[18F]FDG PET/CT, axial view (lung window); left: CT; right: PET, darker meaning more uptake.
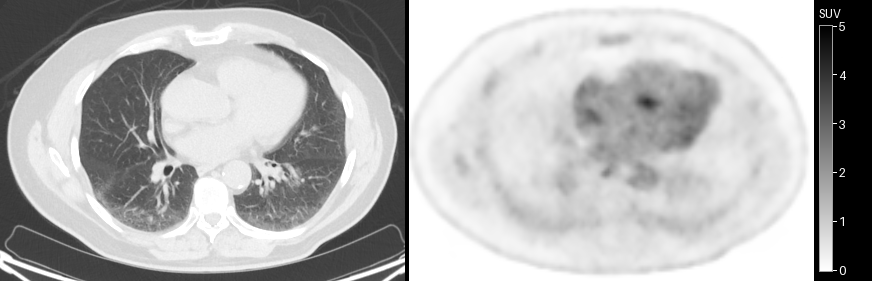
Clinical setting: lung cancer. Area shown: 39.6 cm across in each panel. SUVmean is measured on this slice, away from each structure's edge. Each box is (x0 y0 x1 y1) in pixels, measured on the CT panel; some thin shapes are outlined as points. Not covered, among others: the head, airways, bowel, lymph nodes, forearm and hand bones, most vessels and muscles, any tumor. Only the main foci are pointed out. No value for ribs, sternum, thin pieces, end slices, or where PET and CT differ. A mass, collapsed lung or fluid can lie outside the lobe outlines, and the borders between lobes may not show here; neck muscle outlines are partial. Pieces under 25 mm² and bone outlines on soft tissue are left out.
Chest.
Anatomy and uptake:
Lower lobe of the left lung: (234 152 344 231); mean SUV 0.8
Lower lobe of the right lung: (94 164 197 231); mean SUV 0.9
Middle lobe of the right lung: (79 53 180 171); mean SUV 0.6
Upper lobe of the left lung: outline 262,43 286,47 326,73 330,86 343,104 344,159 276,153 298,131 304,120 303,112 312,106 314,93 318,90 308,72 295,71 286,60 256,45; mean SUV 0.6
Upper lobe of the right lung: (79 150 116 193) and (138 49 195 71)
Heart muscle: outline 276,71 296,76 302,83 304,95 290,125 279,136 262,141 253,134 271,128 282,117 291,99 289,85 279,79 269,81 239,110 233,107 233,94 254,79; mean SUV 2.4
Left atrium: (183 119 251 163); mean SUV 1.8
Left ventricle: (233 80 290 133); mean SUV 2.2
Right ventricle: (208 58 269 94); mean SUV 1.6
Aorta: (168 80 224 119) and (222 160 250 188); mean SUV 1.9
Left paraspinal muscles: (216 231 262 254); mean SUV 0.6
Right paraspinal muscles: (169 232 206 254); mean SUV 0.6
Right scapula: (49 149 68 175)
Sternum: (189 29 225 45)
Vertebrae (parts of two levels): (207 181 224 189) and (218 215 227 225) and (198 218 208 226) and (198 226 226 240)
Right ribs: (119 47 135 56) and (75 76 91 104) and (71 139 79 170) and (89 197 121 231) and (165 208 197 236)
Left ribs: (304 53 327 71) and (343 94 352 119) and (341 153 354 187) and outline 229,207 241,221 254,228 270,232 302,231 284,238 245,234 228,218